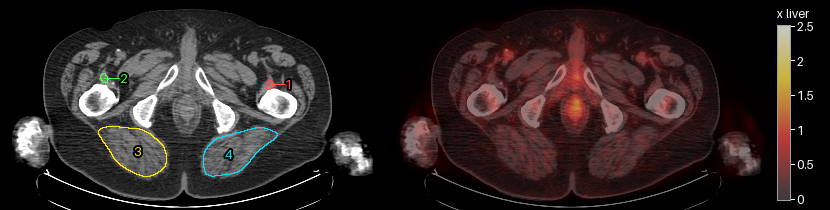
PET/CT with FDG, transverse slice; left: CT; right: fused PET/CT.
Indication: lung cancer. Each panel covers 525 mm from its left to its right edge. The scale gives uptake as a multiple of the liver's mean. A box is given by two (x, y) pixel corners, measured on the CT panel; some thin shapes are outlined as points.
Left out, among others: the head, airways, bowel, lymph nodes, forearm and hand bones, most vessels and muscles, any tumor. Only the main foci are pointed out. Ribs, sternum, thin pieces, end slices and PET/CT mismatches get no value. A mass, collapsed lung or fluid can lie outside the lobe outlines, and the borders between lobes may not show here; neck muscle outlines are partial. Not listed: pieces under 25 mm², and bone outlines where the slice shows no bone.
Pelvis.
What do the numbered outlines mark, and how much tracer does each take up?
1: left iliopsoas muscle
2: right iliopsoas muscle
3: right gluteus maximus, about 0.3 x liver
4: left gluteus maximus, about 0.2 x liver
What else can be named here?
Left ischiopubic ramus and ischium: outline (198, 68) (202, 70) (213, 96) (233, 112) (233, 121) (226, 131) (218, 131) (219, 123) (212, 99) (202, 89) (195, 76); about 0.3 x liver
Right ischium: (133, 95)-(156, 127); about 0.3 x liver
Right ischiopubic ramus and ischium: (157, 66)-(177, 90)
Left femur: (259, 88)-(296, 118); about 0.3 x liver
Right femur: (79, 84)-(116, 115); about 0.3 x liver